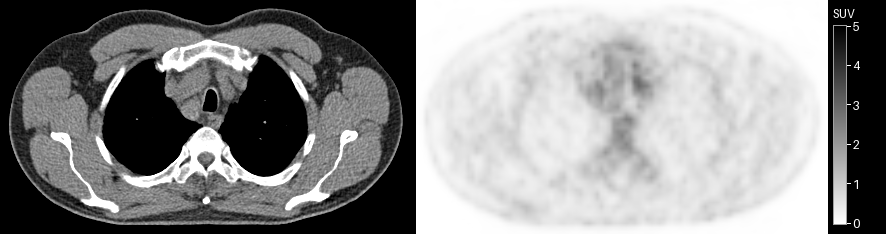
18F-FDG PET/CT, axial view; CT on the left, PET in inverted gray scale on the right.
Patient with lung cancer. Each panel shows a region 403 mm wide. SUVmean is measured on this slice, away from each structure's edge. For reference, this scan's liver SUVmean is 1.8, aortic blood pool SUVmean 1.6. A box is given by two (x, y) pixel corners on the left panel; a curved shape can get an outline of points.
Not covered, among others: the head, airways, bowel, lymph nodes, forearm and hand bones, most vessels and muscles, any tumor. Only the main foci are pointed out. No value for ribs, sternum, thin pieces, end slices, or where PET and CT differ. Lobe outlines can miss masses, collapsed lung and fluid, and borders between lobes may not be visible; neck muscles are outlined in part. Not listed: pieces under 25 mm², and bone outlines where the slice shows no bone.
Chest.
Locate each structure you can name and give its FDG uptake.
| Structure | Location | Uptake |
|---|---|---|
| left upper lobe | (220, 57)-(306, 174) | SUVmean about 0.5, well below the liver |
| right upper lobe | (103, 61)-(198, 174) | SUVmean about 0.5, well below the liver |
| left deep back muscles | (211, 177)-(238, 199) | SUVmean about 0.7 |
| right deep back muscles | (170, 175)-(201, 200) | SUVmean about 0.7 |
| left scapula | outline (345, 130) (355, 131) (357, 135) (343, 146) (336, 166) (320, 184) (320, 190) (329, 195) (320, 201) (303, 201) (286, 208) (291, 198) (311, 190) (333, 168) (340, 151) (340, 137) | SUVmean about 0.7 |
| right scapula | outline (53, 132) (68, 135) (74, 168) (99, 198) (116, 204) (116, 211) (83, 201) (90, 194) (88, 187) (72, 169) (66, 146) (51, 136) | - |
| sternum | (180, 40)-(237, 67) | - |
| vertebrae (parts of two levels) | (188, 127)-(222, 153) and outline (217, 152) (221, 162) (232, 169) (233, 176) (236, 178) (233, 182) (226, 179) (216, 168) (208, 168) (216, 159) and (174, 154)-(202, 182) and (203, 197)-(209, 202) | SUVmean about 1.8 |
| right ribs | (102, 69)-(122, 108) and (97, 138)-(112, 163) and outline (185, 146) (188, 156) (169, 180) (147, 187) (126, 180) (125, 177) (149, 177) (163, 171) (179, 157) | - |
| left ribs | (291, 74)-(307, 100) and (303, 135)-(313, 154) and outline (225, 147) (244, 170) (258, 177) (272, 177) (292, 168) (294, 164) (298, 164) (298, 168) (284, 182) (263, 185) (239, 177) (223, 156) | - |